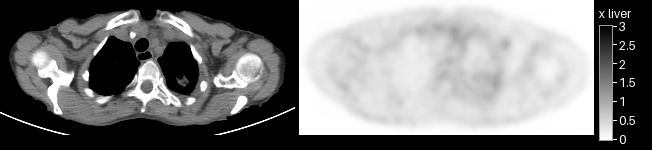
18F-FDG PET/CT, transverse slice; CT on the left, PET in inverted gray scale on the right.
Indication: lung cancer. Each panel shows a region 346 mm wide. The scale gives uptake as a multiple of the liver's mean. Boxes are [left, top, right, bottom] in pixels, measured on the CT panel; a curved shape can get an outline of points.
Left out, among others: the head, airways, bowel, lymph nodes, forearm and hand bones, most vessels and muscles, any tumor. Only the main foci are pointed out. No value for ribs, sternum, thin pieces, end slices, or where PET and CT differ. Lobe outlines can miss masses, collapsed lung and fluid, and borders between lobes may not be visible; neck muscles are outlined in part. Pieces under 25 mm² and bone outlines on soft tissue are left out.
Chest.
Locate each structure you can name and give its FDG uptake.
Left upper lobe [159, 42, 197, 94]: mean uptake 0.4 times the liver's. Right upper lobe [89, 37, 138, 95]: mean uptake 0.2 times the liver's. The left deep back muscles are at [147, 99, 168, 113]. The right deep back muscles are at [116, 98, 140, 112], mean uptake 0.3 times the liver's. Left clavicle: outline 170,15 183,21 190,28 192,35 187,34 174,24 166,21 165,20. Right clavicle at [106, 13, 136, 29]. Left humerus [234, 54, 261, 85]: mean uptake 0.2 times the liver's. The right humerus is at [32, 50, 53, 69]. Left scapula, [214, 71, 246, 88] and [232, 96, 246, 112], mean uptake 0.4 times the liver's. Right scapula, outline 53,62 60,70 73,74 68,84 61,86 56,93 60,113 54,110 47,94 52,80 38,72 40,68, mean uptake 0.5 times the liver's. Vertebrae (parts of two levels) at [140, 61, 159, 76] and outline 140,74 157,79 156,86 167,98 168,104 156,97 143,102 136,96 127,95 128,91 132,91 137,86. Right ribs: [94, 38, 105, 55] and [83, 72, 88, 80] and [131, 77, 136, 83] and [86, 89, 93, 96] and [98, 97, 110, 102]. Left ribs: [191, 43, 201, 63] and [160, 79, 184, 108] and [199, 82, 205, 90] and [180, 95, 195, 103].